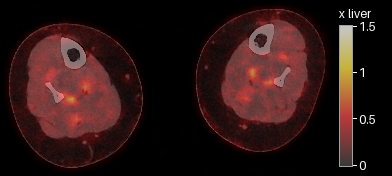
PET/CT with FDG, axial view; PET fused with CT.
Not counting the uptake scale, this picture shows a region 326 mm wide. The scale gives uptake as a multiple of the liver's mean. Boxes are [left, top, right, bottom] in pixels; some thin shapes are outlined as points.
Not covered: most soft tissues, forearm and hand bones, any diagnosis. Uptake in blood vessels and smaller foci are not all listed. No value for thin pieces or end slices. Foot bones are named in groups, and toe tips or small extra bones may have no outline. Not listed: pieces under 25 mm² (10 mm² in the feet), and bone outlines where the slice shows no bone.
The slice passes through the lower legs.
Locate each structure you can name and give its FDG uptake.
Left fibula: [274, 67, 290, 86]. Right fibula: [47, 83, 62, 102]. Left tibia, [249, 23, 274, 54], about 0.1 x liver. The right tibia is at [60, 37, 85, 70], about 0.1 x liver.